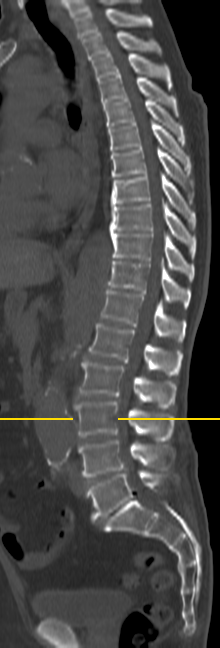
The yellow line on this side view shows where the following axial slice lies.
The slice is at L3.
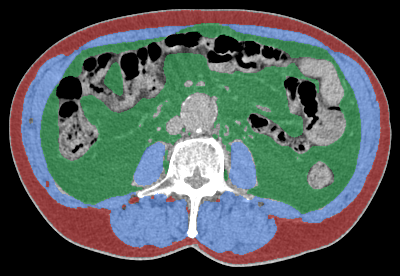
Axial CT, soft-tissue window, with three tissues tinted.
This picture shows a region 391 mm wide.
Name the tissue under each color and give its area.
Red: subcutaneous fat, 133 cm²
Green: visceral fat, 235 cm²
Blue: skeletal muscle, 172 cm²